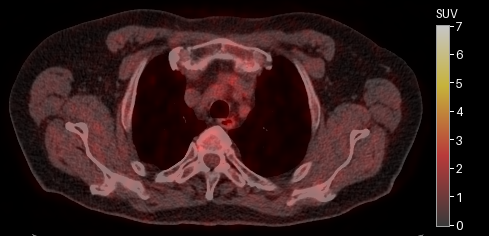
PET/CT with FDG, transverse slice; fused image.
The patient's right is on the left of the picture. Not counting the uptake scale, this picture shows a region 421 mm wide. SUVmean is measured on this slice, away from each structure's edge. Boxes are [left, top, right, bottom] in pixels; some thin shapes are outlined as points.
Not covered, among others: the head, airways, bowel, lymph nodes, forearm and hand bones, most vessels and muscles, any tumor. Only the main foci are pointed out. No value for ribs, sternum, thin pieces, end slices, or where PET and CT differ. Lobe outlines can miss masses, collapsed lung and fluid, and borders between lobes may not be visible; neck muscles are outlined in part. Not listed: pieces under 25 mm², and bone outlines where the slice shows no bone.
The slice passes through the chest.
Left upper lobe, [229, 59, 309, 175], SUVmean 0.4. Right upper lobe [133, 58, 205, 168]: SUVmean 0.5. Left deep back muscles [216, 180, 248, 199]: SUVmean 0.6. Right deep back muscles [176, 176, 205, 199]: SUVmean 0.6. Left scapula outline 362,129 367,129 368,134 355,142 348,163 330,184 334,196 325,201 307,197 289,203 294,189 325,181 346,160 351,132: SUVmean 1.0. The right scapula is at outline 68,122 84,123 91,154 113,172 139,181 145,196 120,185 108,194 92,192 90,187 103,180 101,171 87,155 81,137 66,128, SUVmean 0.9. The sternum is at [188, 38, 254, 70]. The vertebrae (parts of two levels) are at [198, 126, 229, 152] and outline 200,149 209,150 202,156 203,163 208,169 206,171 198,169 188,179 178,182 176,178 180,175 181,170 198,159 and outline 213,152 222,152 229,168 239,173 243,185 236,185 223,169 215,169 220,165 221,156 217,152 and [206, 173, 219, 199]. Right ribs at outline 141,63 145,63 135,86 131,120 128,128 124,128 124,98 130,81 and outline 191,144 194,146 195,156 182,167 174,179 155,180 157,174 179,162 and [132, 161, 145, 175]. The left ribs are at outline 296,64 305,72 319,103 319,123 316,129 312,129 309,96 and outline 231,150 247,169 271,183 274,188 267,189 249,184 229,160 228,153 and [292, 163, 309, 182].